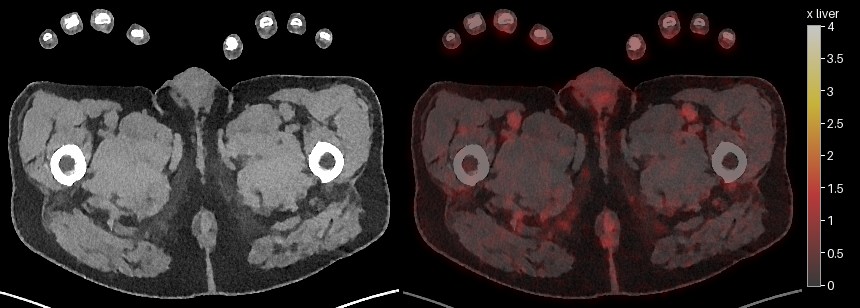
FDG PET/CT, axial view; left: CT; right: fused PET/CT.
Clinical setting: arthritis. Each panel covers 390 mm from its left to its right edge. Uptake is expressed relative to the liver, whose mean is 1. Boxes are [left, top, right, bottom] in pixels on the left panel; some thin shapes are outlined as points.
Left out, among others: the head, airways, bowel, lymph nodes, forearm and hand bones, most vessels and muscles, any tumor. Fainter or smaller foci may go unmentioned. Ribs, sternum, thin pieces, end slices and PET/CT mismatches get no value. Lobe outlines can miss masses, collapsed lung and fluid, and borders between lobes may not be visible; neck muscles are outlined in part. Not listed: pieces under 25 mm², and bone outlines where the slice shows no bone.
Level of the upper thighs, below the pelvic bones.
Left gluteus maximus [253, 201, 357, 265]: mean uptake 0.2 times the liver's. Right gluteus maximus [47, 211, 166, 274]: mean uptake 0.2 times the liver's. Left femur [309, 140, 344, 181]: mean uptake 0.1 times the liver's. Right femur, [50, 143, 86, 184], mean uptake 0.2 times the liver's.